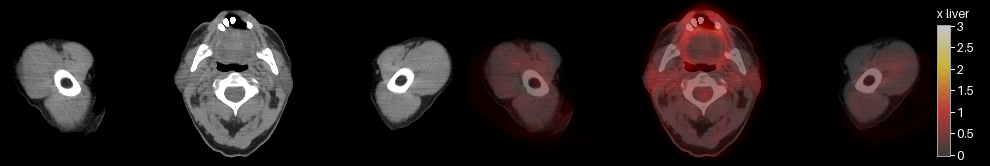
PET/CT with FDG, axial slice; CT on the left, PET fused with CT on the right.
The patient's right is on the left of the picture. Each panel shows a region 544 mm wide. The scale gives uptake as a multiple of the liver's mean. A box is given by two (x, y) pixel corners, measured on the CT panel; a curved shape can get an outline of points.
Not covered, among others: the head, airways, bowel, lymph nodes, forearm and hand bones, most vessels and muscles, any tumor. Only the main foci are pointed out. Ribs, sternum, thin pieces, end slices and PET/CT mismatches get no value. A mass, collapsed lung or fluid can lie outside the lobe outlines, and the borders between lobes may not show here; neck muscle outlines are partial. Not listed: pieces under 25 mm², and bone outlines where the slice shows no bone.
Level of the upper cervical spine.
| Structure | Location | Uptake |
|---|---|---|
| left humerus | (388, 67)-(414, 92) | about 0.3 x liver |
| right humerus | (54, 69)-(79, 95) | about 0.3 x liver |
| cervical vertebra | outline (232, 73) (237, 73) (257, 90) (235, 113) (216, 95) (213, 86) (216, 79) (225, 79) | - |